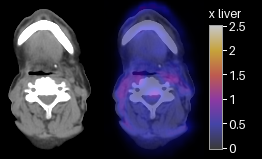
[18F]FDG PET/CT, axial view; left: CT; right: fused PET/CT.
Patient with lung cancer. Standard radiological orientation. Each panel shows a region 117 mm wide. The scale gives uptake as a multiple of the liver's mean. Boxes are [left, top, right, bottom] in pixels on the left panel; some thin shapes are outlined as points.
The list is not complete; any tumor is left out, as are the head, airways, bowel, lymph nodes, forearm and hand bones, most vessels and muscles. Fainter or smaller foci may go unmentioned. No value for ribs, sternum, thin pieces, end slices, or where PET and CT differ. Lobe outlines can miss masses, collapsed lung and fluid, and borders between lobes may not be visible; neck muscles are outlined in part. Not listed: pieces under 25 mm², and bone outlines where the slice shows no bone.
Level of the middle cervical spine.
| Structure | Location |
|---|---|
| cervical vertebra | [26, 78, 69, 118] |